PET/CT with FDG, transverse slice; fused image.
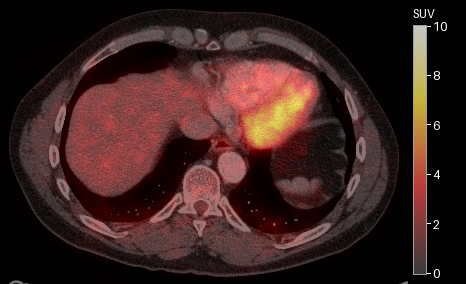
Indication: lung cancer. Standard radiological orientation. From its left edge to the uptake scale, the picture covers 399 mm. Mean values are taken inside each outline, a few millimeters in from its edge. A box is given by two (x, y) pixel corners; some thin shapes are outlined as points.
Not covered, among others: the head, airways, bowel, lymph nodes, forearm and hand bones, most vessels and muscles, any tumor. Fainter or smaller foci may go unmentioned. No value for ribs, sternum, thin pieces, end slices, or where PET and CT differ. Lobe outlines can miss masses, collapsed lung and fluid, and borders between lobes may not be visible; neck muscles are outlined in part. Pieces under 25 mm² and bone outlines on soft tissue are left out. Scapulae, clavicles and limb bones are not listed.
Level of the lung bases and upper abdomen.
Outlined structures:
- Liver: (65, 72)-(201, 195); SUVmean 2.0
- Left lower lobe: (230, 152)-(339, 235) and (342, 119)-(355, 178); SUVmean 0.7, well below the liver
- Right lower lobe: outline (73, 96) (75, 100) (65, 126) (62, 155) (73, 177) (99, 198) (118, 198) (139, 186) (156, 171) (176, 139) (207, 139) (210, 145) (187, 164) (169, 200) (158, 211) (136, 222) (106, 222) (83, 208) (63, 171) (60, 142) (66, 110); SUVmean 0.7, well below the liver
- Right middle lobe: outline (142, 42) (161, 42) (173, 47) (173, 52) (161, 66) (142, 71) (134, 69) (117, 75) (113, 80) (96, 81) (74, 97) (88, 70) (108, 56); SUVmean 0.3, well below the liver
- Left upper lobe: outline (324, 75) (332, 81) (343, 96) (350, 118) (342, 118) (337, 114) (333, 98) (324, 83)
- Spleen: (276, 176)-(321, 194)
- Myocardium: (239, 70)-(319, 145); SUVmean 4.9, well above the liver
- Right atrium: (211, 101)-(219, 112)
- Left ventricle: (276, 79)-(312, 114); SUVmean 4.9, well above the liver
- Right ventricle: (211, 59)-(296, 112); SUVmean 2.8, above the liver
- Aorta: (217, 152)-(246, 181); SUVmean 1.7, similar to the liver
- Inferior vena cava: (180, 112)-(215, 138); SUVmean 1.6, below the liver
- Left deep back muscles: (203, 223)-(259, 260); SUVmean 0.9
- Right deep back muscles: (131, 219)-(193, 251); SUVmean 0.9
- Vertebrae (parts of two levels): (177, 166)-(222, 215) and (194, 221)-(204, 235); SUVmean 1.8
- Right ribs: (85, 44)-(114, 68) and (56, 106)-(65, 131) and (50, 144)-(58, 165) and (57, 178)-(67, 197) and outline (178, 194) (181, 195) (181, 202) (166, 217) (156, 222) (150, 222) (150, 219) and outline (80, 215) (95, 219) (111, 232) (124, 232) (125, 234) (114, 237) (97, 231) (82, 222)
- Left ribs: (305, 53)-(315, 60) and (345, 89)-(356, 117) and (356, 136)-(364, 158) and (348, 173)-(359, 195) and outline (222, 197) (241, 221) (246, 224) (249, 232) (242, 231) (228, 220) (220, 206) and outline (325, 223) (330, 223) (329, 228) (306, 242) (286, 248) (277, 246) (293, 243) (305, 232)